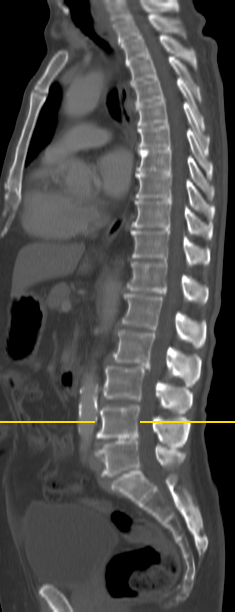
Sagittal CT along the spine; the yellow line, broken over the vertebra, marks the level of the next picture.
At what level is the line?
Level: L4.
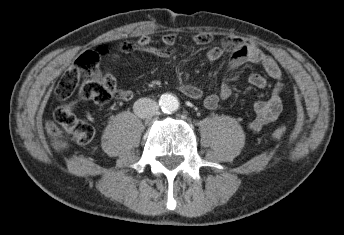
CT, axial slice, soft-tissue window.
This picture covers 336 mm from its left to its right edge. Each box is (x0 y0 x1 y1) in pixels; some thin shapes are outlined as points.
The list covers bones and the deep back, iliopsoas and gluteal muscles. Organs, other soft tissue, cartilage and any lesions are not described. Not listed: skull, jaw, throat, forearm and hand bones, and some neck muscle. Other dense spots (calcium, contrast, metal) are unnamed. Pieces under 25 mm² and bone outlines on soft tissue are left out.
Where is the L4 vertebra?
Outline 166,119 187,123 195,137 196,153 206,162 222,166 200,165 199,178 180,168 172,180 173,208 168,207 168,177 162,171 151,170 150,164 143,165 141,171 134,168 142,158 151,126.
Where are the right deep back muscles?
At (99 172 165 211).
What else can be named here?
Left deep back muscles: (179 172 236 215)
Right psoas: (103 112 142 159)
Left psoas: (199 115 242 159)